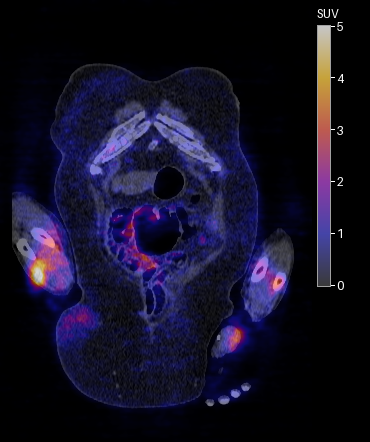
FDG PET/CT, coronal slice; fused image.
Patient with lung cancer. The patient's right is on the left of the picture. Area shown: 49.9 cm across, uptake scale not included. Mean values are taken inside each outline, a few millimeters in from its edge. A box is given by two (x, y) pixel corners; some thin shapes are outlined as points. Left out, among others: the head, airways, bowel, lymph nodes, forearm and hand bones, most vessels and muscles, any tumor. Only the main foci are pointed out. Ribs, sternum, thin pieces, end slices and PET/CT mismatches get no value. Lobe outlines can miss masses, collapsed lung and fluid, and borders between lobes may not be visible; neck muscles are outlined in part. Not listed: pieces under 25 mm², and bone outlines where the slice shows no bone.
The plane lies in the front part of the trunk.
| Structure | Location | Uptake |
|---|---|---|
| liver | (112, 170)-(156, 194) | - |
| stomach | (152, 167)-(184, 199) | SUVmean 0.1 |
A focus of increased uptake lies in or next to an elbow, forearm or hand, at (32, 262)-(42, 284); peak above SUV 5, the top of the scale.